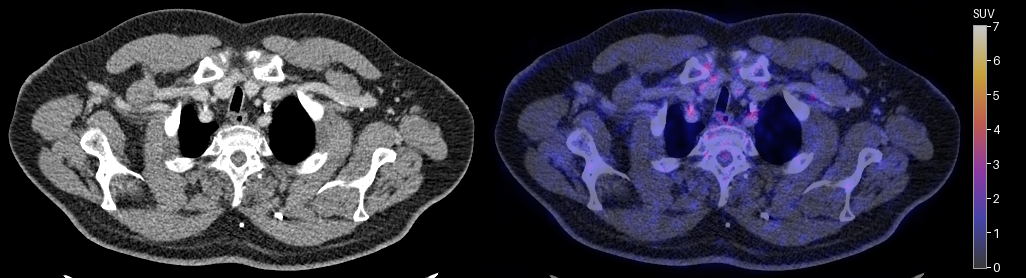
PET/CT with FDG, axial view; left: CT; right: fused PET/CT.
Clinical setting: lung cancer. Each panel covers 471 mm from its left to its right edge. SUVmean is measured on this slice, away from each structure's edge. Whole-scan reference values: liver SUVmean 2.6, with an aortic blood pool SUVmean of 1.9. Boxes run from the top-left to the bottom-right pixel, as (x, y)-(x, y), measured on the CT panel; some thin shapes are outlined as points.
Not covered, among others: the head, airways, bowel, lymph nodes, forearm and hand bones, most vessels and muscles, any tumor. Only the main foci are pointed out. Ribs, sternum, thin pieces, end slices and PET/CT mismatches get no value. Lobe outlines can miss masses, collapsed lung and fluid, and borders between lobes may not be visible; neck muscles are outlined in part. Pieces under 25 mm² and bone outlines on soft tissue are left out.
The slice passes through the thoracic inlet.
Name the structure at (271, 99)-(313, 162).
Upper lobe of the left lung, mean SUV 0.6, well below the liver.
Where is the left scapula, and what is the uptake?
Outline (379, 147) (392, 150) (395, 158) (376, 170) (362, 200) (367, 218) (356, 221) (358, 190) (355, 187) (341, 188) (338, 184) (323, 188) (338, 177) (346, 176) (343, 179) (347, 182) (349, 177) (351, 181) (355, 176) (364, 175) (370, 167) (373, 152); mean SUV 1.1.
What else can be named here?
Upper lobe of the right lung: (180, 106)-(216, 156)
Sternum: (248, 51)-(259, 61) and (219, 54)-(226, 62)
Right clavicle: (190, 58)-(222, 82); mean SUV 1.3
Left ribs: (298, 93)-(322, 119) and (258, 139)-(271, 154) and (297, 154)-(325, 173)
Vertebrae (parts of two levels): (218, 125)-(259, 145) and outline (225, 146) (251, 146) (265, 163) (265, 167) (245, 177) (241, 195) (237, 196) (239, 202) (234, 205) (235, 186) (229, 173) (224, 168) (205, 165) (213, 162); mean SUV 1.4
Right paraspinal muscles: (197, 171)-(233, 205); mean SUV 0.7
Left paraspinal muscles: (245, 174)-(277, 207); mean SUV 0.7
Left lobe of the thyroid: (244, 80)-(259, 97) and (235, 74)-(242, 83)
Left clavicle: (254, 58)-(284, 81); mean SUV 1.5
Right scapula: outline (91, 129) (98, 129) (106, 136) (113, 155) (127, 170) (110, 178) (108, 188) (114, 209) (102, 206) (104, 193) (96, 178) (99, 159) (81, 146) (83, 136); mean SUV 1.2
Right lobe of the thyroid: (214, 75)-(234, 98); mean SUV 1.5, below the liver
Right ribs: (166, 106)-(179, 135) and (203, 139)-(219, 155) and (166, 157)-(193, 170)